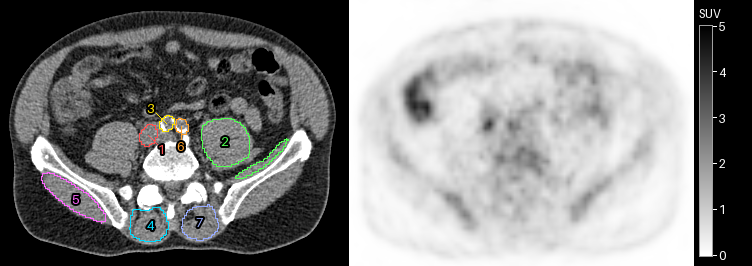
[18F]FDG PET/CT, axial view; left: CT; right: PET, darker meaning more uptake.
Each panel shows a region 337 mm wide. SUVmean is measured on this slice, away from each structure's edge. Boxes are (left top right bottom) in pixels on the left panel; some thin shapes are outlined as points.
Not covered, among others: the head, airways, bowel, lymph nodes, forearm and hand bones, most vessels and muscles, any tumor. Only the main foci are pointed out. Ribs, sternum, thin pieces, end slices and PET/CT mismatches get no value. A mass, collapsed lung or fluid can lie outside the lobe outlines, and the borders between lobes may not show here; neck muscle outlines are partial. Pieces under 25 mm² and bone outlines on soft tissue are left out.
Pelvic level.
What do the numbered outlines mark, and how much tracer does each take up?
1: right common iliac vein, mean SUV 1.4
2: left psoas and iliacus, mean SUV 0.8
3: right common iliac artery
4: right paraspinal muscles, mean SUV 0.8
5: right gluteus medius, mean SUV 0.6
6: left common iliac artery
7: left paraspinal muscles, mean SUV 0.7
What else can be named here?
Left common iliac vein: (161 133 174 140)
Left gluteus medius: (239 162 302 215); mean SUV 0.5
Right psoas muscle: (89 122 137 172); mean SUV 0.8
Right iliacus muscle: outline 56,149 60,149 82,169 101,176 105,181 101,183 90,180 73,171 59,157
Left iliac bone: outline 299,129 311,142 308,157 298,158 282,171 256,184 241,199 232,220 226,225 222,223 219,209 230,187 269,167; mean SUV 1.4
Right iliac bone: outline 39,135 51,144 57,157 72,172 114,193 118,206 126,213 125,225 116,228 101,204 74,181 51,169 36,168 30,152; mean SUV 1.5
Sacrum: (119 185 132 200) and (141 187 154 194) and (213 182 221 192) and (193 184 203 191)
Vertebra: (144 138 197 180) and (182 189 200 203) and (144 192 160 205) and (167 206 172 217); mean SUV 2.1
There is increased uptake outside the named organs at (63 102 67 108) and (74 105 78 111) (highest among them: SUV up to 4.4 here).